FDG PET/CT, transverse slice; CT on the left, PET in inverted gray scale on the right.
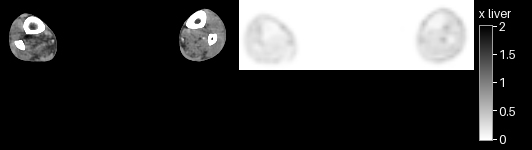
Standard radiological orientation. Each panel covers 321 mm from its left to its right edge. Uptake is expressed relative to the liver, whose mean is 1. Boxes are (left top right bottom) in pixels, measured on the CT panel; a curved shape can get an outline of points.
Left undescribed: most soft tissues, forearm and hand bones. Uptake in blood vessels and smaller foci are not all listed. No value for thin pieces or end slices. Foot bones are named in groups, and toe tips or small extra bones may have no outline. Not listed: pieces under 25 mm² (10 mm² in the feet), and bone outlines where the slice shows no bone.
The slice passes through the lower legs.
The left fibula is at (208 33 216 44). Right fibula at (15 40 24 49). Left tibia (186 10 206 29): mean uptake 0.1 times the liver's. Right tibia, (23 16 44 34), mean uptake 0.1 times the liver's.